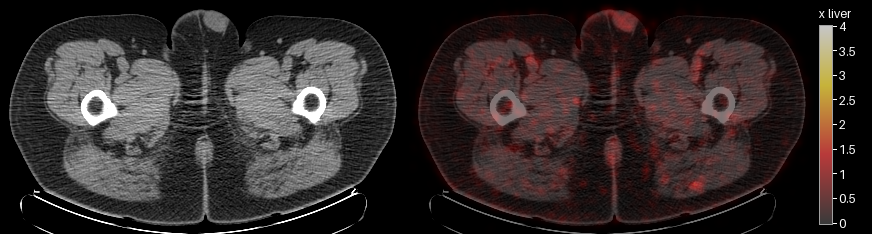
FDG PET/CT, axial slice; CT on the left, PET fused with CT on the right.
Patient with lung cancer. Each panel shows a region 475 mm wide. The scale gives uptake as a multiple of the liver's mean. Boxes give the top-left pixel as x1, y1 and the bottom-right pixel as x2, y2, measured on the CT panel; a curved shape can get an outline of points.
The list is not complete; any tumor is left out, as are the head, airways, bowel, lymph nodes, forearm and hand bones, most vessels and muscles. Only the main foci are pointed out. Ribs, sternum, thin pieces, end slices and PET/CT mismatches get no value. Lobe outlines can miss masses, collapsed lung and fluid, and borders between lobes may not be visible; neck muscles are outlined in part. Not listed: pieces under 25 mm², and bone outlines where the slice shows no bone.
Level of the upper thighs, below the pelvic bones.
[{"structure": "left gluteus maximus", "location": "x1=249 y1=135 x2=337 y2=195", "uptake": "mean uptake 0.3 times the liver's"}, {"structure": "right gluteus maximus", "location": "x1=67 y1=141 x2=156 y2=199", "uptake": "mean uptake 0.2 times the liver's"}, {"structure": "left femur", "location": "x1=293 y1=86 x2=325 y2=122", "uptake": "mean uptake 0.2 times the liver's"}, {"structure": "right femur", "location": "x1=81 y1=90 x2=117 y2=125", "uptake": "mean uptake 0.3 times the liver's"}]